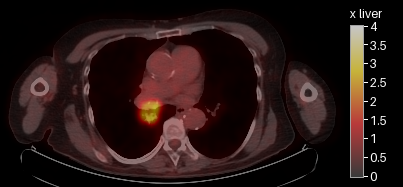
FDG PET/CT, axial view; fused image.
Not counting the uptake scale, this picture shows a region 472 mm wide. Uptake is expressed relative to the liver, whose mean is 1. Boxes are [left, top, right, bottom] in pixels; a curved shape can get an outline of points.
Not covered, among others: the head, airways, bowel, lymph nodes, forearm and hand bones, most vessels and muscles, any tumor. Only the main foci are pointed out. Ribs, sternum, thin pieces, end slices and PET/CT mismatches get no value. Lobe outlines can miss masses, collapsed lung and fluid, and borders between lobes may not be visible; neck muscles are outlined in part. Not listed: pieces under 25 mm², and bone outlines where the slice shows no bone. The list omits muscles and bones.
The slice passes through the chest.
Lower lobe of the left lung [188, 85, 256, 157]: about 0.2 x liver. Lower lobe of the right lung, [99, 105, 175, 158], about 0.2 x liver. The upper lobe of the left lung is at [170, 30, 256, 102], about 0.1 x liver. Upper lobe of the right lung, [89, 37, 165, 129], about 0.2 x liver. Aorta, [146, 51, 173, 76] and [185, 108, 206, 130], about 0.7 x liver. The pulmonary artery is at [173, 47, 199, 80] and [143, 80, 175, 101], about 0.7 x liver.
There is a focus of increased uptake in the right lung field, in or next to the lower lobe of the right lung (up to 2.9 x liver), at [139, 102, 161, 124].